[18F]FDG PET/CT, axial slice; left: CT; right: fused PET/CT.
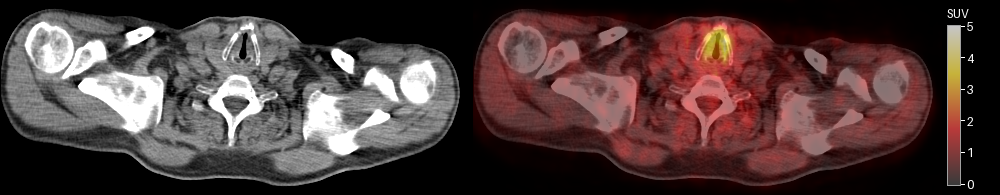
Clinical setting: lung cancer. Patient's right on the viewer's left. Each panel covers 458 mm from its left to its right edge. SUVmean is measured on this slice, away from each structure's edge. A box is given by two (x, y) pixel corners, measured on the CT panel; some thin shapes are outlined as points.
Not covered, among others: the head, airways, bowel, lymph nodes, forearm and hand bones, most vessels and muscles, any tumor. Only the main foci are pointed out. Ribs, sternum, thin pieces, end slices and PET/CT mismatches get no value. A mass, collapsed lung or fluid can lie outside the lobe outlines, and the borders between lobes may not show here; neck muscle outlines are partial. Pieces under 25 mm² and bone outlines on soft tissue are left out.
The slice passes through the lower neck.
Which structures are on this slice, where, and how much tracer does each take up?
Outlined structures:
- Left paraspinal muscles (part): (238, 117)-(273, 147); mean SUV 1.2
- Right paraspinal muscles (part): (191, 111)-(222, 142); mean SUV 1.1
- Left clavicle: (331, 48)-(353, 73); mean SUV 0.3
- Right clavicle: (126, 27)-(154, 44)
- Left humerus: (399, 60)-(436, 104); mean SUV 0.4
- Right humerus: (25, 22)-(74, 73); mean SUV 0.4
- Left scapula: (307, 102)-(389, 153) and (362, 67)-(398, 102); mean SUV 0.6
- Right scapula: (62, 40)-(158, 130); mean SUV 0.7
- Vertebrae (parts of three levels): (229, 76)-(248, 82) and outline (223, 83) (234, 88) (251, 86) (255, 97) (271, 91) (277, 94) (276, 98) (266, 99) (259, 110) (237, 123) (231, 144) (228, 120) (209, 104) (211, 96) (208, 93) (197, 90) (200, 85) (217, 92) and (194, 102)-(200, 108)
Focal uptake in the lower neck, near the midline, in front of the spine, at (231, 28)-(257, 60): SUV up to 4.4 here.